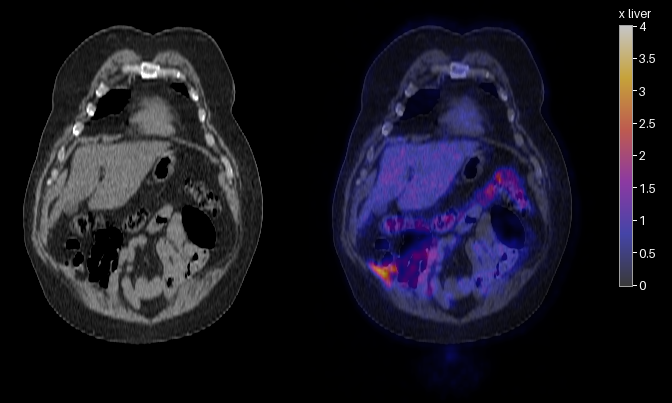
18F-FDG PET/CT, coronal slice; left: CT; right: fused PET/CT.
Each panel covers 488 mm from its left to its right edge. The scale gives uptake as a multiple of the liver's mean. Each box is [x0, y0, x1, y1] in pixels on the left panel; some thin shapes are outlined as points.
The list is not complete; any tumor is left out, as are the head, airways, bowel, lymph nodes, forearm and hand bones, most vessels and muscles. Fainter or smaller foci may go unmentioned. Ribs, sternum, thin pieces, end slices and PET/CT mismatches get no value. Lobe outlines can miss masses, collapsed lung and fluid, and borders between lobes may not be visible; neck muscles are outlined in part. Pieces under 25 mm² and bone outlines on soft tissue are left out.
The plane lies in the front part of the trunk.
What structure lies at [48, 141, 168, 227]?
Liver, mean uptake on this slice 0.9 times the whole liver's mean.
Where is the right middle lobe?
At [95, 94, 128, 115].
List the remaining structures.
Right ventricle: [136, 100, 173, 133]; mean uptake 0.6 times the liver's
Sternum: [141, 62, 158, 77]
Right upper lobe: [108, 91, 127, 96]
Gallbladder: [64, 203, 77, 215]
Right rib: [73, 125, 76, 133]
Stomach: [152, 150, 174, 180]; mean uptake 0.2 times the liver's
Left upper lobe: [173, 84, 185, 93]
There is also increased uptake at [64, 266, 87, 280] and [188, 175, 191, 180] (highest among them: peak uptake 3.3 times the liver's mean), outside the named organs.